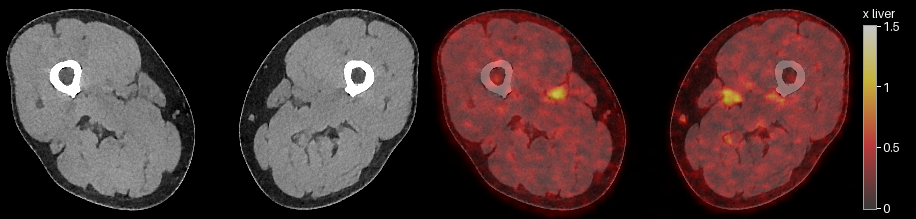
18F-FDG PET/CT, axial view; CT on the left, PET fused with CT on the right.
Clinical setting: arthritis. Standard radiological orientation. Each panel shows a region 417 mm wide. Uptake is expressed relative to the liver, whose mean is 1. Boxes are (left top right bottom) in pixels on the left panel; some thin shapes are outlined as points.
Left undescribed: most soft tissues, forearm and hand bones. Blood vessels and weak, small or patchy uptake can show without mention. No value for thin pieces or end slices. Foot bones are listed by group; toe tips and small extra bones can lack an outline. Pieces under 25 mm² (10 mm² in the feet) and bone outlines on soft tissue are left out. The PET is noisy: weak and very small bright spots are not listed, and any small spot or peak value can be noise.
Thighs.
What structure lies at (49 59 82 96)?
Right femur, mean uptake 0.3 times the liver's.
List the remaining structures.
Left femur: (344 59 374 96); mean uptake 0.2 times the liver's